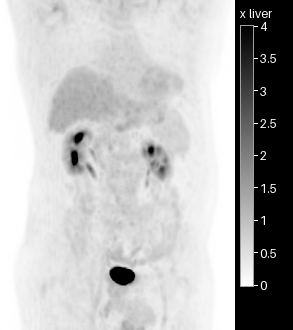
FDG PET maximum intensity projection (MIP), right anterior oblique view, rotated 25°, shoulders to thighs, in inverted gray scale.
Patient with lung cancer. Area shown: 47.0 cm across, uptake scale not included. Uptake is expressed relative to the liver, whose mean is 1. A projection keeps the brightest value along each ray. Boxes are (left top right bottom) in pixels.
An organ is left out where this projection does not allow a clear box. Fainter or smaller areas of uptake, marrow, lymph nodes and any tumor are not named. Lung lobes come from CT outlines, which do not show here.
[{"structure": "heart", "location": "(104 52 180 98)", "uptake": "peak uptake 1.2 times the liver's mean"}, {"structure": "liver", "location": "(46 65 165 135)", "uptake": "projected value about 1.1 x the liver's mean"}, {"structure": "right kidney", "location": "(58 117 96 175)", "uptake": "peak above 4 times the liver's mean, the top of the scale"}, {"structure": "left kidney", "location": "(135 127 172 180)", "uptake": "peak above 4 times the liver's mean, the top of the scale"}, {"structure": "urinary bladder", "location": "(105 264 138 288)", "uptake": "peak above 4 times the liver's mean, the top of the scale"}]